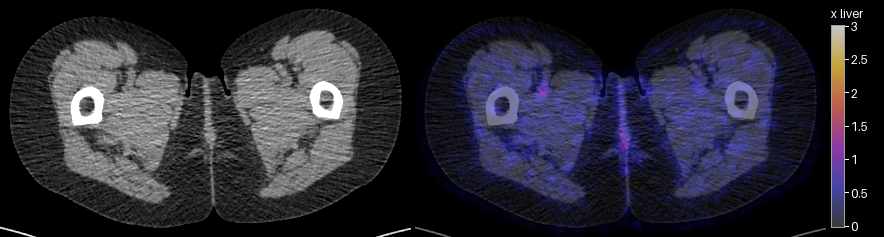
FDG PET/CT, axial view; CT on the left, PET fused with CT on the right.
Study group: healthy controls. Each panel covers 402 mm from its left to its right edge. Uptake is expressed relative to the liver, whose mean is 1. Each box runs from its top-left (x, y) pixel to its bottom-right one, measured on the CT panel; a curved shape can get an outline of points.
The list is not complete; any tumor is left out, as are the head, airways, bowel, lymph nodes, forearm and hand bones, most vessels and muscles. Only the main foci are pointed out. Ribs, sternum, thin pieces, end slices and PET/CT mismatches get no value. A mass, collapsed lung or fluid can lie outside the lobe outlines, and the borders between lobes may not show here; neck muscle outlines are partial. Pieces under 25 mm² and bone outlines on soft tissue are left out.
Upper thighs.
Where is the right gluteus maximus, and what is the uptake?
Outline (68, 136) (80, 137) (122, 170) (157, 182) (163, 187) (163, 196) (141, 198) (77, 172) (65, 158) (64, 142); mean uptake 0.3 times the liver's.
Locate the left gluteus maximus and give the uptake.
At (265, 125) to (350, 196); mean uptake 0.3 times the liver's.
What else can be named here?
Left femur: (310, 81) to (342, 118); mean uptake 0.2 times the liver's
Right femur: (71, 86) to (103, 125); mean uptake 0.3 times the liver's